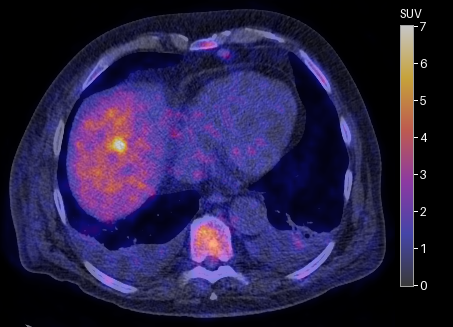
PET/CT with FDG, axial view; fused image.
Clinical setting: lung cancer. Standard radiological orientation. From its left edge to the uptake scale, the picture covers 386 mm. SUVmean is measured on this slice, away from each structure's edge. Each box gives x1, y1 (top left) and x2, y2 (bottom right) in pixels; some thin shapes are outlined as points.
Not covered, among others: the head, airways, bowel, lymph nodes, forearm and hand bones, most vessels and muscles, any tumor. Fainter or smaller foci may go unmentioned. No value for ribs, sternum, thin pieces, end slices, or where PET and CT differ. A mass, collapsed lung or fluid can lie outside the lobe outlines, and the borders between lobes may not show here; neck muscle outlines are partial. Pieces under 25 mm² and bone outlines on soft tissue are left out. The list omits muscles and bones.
Lower chest and upper abdomen.
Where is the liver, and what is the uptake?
At x1=67 y1=85 x2=167 y2=216; SUVmean 3.0 away from the focus.
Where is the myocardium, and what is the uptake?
Outline 268,80 278,80 291,88 297,99 297,122 280,159 266,172 244,175 224,161 219,142 251,94; SUVmean 1.1.
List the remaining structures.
Right atrium: x1=171 y1=129 x2=212 y2=175; SUVmean 1.6
Right lower lobe: outline 65,128 69,128 64,153 67,187 77,204 94,219 113,224 134,213 150,197 182,191 198,194 197,210 178,233 162,243 136,243 134,237 128,246 108,249 96,239 103,238 107,230 103,226 86,225 81,215 73,219 75,229 68,219 58,178 and x1=73 y1=100 x2=80 y2=110; SUVmean 0.6
Left lower lobe: x1=253 y1=94 x2=347 y2=232; SUVmean 0.5
Aorta: x1=230 y1=197 x2=267 y2=235; SUVmean 1.2
Left upper lobe: x1=292 y1=54 x2=325 y2=110
Left ventricle: x1=233 y1=89 x2=289 y2=164; SUVmean 1.3
Right ventricle: x1=182 y1=71 x2=269 y2=144; SUVmean 1.4
Inferior vena cava: x1=173 y1=165 x2=201 y2=182
Right middle lobe: outline 141,52 174,54 180,58 172,64 135,68 115,84 82,96 111,65; SUVmean 0.5
A focus of increased uptake lies in the liver, at x1=108 y1=136 x2=126 y2=153; peak above SUV 7, the top of the scale.